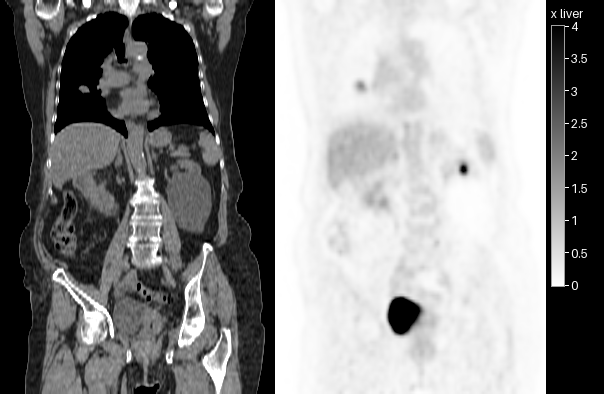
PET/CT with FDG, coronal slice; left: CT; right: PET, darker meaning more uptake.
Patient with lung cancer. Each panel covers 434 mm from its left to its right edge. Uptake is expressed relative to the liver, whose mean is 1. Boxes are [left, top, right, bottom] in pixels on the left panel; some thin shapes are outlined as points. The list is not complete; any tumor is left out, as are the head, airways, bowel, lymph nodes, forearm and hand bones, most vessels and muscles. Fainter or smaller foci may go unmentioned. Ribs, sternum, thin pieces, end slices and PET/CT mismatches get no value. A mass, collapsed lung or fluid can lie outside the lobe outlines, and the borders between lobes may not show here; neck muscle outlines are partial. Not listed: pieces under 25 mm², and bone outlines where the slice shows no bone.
The plane lies in the middle of the trunk.
Left adrenal gland: [152, 150, 157, 158]. Right adrenal gland at [115, 150, 121, 168]. Urinary bladder, [114, 300, 141, 330], peak above 4 times the liver's mean, the top of the scale. The left kidney is at [178, 159, 206, 187], mean uptake 1.2 times the liver's. Right kidney [89, 184, 113, 209]: mean uptake 1.2 times the liver's. Liver [51, 122, 120, 190]: mean uptake on this slice 1.1 times the whole liver's mean. The left lower lobe is at [148, 78, 214, 133], mean uptake 0.2 times the liver's. The right lower lobe is at [54, 100, 126, 137], mean uptake 0.3 times the liver's. Right middle lobe [58, 81, 101, 108]: mean uptake 0.2 times the liver's. Left upper lobe, [133, 13, 197, 96], mean uptake 0.1 times the liver's. The right upper lobe is at [61, 13, 126, 87], mean uptake 0.2 times the liver's. Pancreas at [171, 147, 189, 155]. The spleen is at [198, 131, 218, 165], mean uptake 0.7 times the liver's. Stomach, [149, 128, 171, 146], mean uptake 0.6 times the liver's. Myocardium: [149, 109, 156, 118]. The left atrium is at [117, 88, 148, 115], mean uptake 0.7 times the liver's. Right atrium at [112, 109, 118, 115]. Aorta, [127, 125, 145, 174] and [128, 44, 147, 55], mean uptake 0.7 times the liver's. Left iliac vein: [162, 266, 174, 287]. The right iliac vein is at [121, 253, 127, 268] and [114, 272, 119, 287]. Inferior vena cava at [115, 113, 122, 118]. Pulmonary artery, [105, 72, 129, 87] and [135, 63, 148, 71], mean uptake 0.7 times the liver's. Left gluteus medius [204, 253, 233, 324]: mean uptake 0.2 times the liver's. The right gluteus medius is at [53, 291, 63, 315]. The left gluteus minimus is at [201, 285, 211, 318]. Right gluteus minimus, [61, 288, 75, 318], mean uptake 0.3 times the liver's. The left psoas is at [161, 200, 179, 268], mean uptake 0.3 times the liver's. Left iliopsoas at [184, 260, 200, 280]. The right iliopsoas is at outline 123,216 126,216 127,219 128,234 121,262 117,274 108,288 104,305 99,305 91,296 87,296 82,290 78,290 73,281 79,281 80,285 91,285 92,288 98,287 105,256 and [77, 347, 86, 362], mean uptake 0.3 times the liver's. The left ilium and acetabulum are at outline 204,244 210,244 211,249 207,253 199,281 200,302 204,316 203,327 200,334 188,346 179,346 179,335 185,315 185,288 188,287 189,281 202,268, mean uptake 0.3 times the liver's. The left inferior pubic (ischiopubic) ramus and ischium are at [166, 350, 172, 362]. The right ilium and acetabulum are at outline 56,269 63,269 67,280 71,281 74,288 82,291 95,303 104,306 113,325 113,337 111,337 108,328 102,321 98,321 97,318 85,318 81,303 72,296 63,284 59,284 58,280 53,280 53,272, mean uptake 0.4 times the liver's. Right inferior pubic (ischiopubic) ramus: [127, 350, 130, 362]. The left clavicle is at [170, 3, 175, 8]. Right clavicle at [83, 0, 89, 8]. Left femur [204, 328, 230, 393] and [200, 325, 203, 330]: mean uptake 0.2 times the liver's. Right femur [81, 316, 106, 343]: mean uptake 0.2 times the liver's. The left humerus is at [207, 0, 222, 15], mean uptake 0.1 times the liver's. The right humerus is at [36, 0, 60, 18], mean uptake 0.2 times the liver's. Vertebrae (parts of six levels) [105, 0, 110, 2] and [119, 0, 138, 8] and [144, 0, 151, 2] and [125, 9, 134, 15] and [134, 178, 157, 199] and [132, 200, 161, 218] and [130, 222, 161, 240] and [128, 244, 160, 265]: mean uptake 0.5 times the liver's. Right ribs at [87, 16, 95, 21] and [70, 31, 74, 37] and [62, 47, 64, 55] and [58, 66, 61, 74] and [56, 81, 58, 90] and [56, 97, 58, 105] and [52, 113, 55, 121] and [51, 134, 53, 143] and [47, 159, 50, 168] and [48, 188, 51, 193]. Left ribs at [163, 13, 172, 21] and [185, 25, 189, 30] and [194, 41, 197, 46] and [198, 56, 201, 62] and [198, 72, 202, 77] and [201, 81, 203, 90] and [204, 97, 206, 105] and [209, 116, 212, 124] and [216, 134, 219, 143] and [220, 159, 222, 168].
On PET there is increased uptake at [185, 163, 192, 174], in or next to the left kidney (peak above 4 times the liver's mean, the top of the scale).
A focus of increased uptake lies in the right lung field, in or next to the right upper lobe, at [83, 81, 88, 90]; peak uptake 1.8 times the liver's mean.